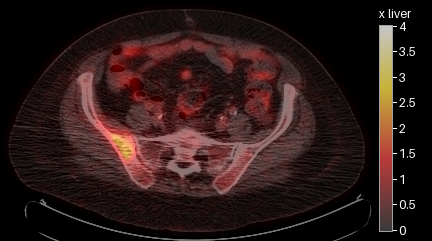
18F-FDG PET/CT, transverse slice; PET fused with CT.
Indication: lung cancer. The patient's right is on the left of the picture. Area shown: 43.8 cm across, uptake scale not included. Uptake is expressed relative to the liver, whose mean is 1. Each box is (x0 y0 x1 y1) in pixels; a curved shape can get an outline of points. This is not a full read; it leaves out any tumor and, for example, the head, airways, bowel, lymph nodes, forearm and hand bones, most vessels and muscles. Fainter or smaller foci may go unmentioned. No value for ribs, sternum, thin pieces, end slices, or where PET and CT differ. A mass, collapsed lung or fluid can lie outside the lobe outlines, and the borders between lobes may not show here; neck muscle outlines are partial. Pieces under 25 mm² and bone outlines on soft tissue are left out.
The slice passes through the pelvis.
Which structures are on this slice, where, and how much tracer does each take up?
Left iliac artery at (228 108 236 115). Right iliac artery: (145 104 160 117). Left iliac vein at (216 122 224 131). The right iliac vein is at (151 116 160 126). The left deep back muscles are at (187 177 211 196), mean uptake 0.3 times the liver's. Right deep back muscles (155 173 178 192): mean uptake 0.3 times the liver's. Left gluteus maximus, (239 169 288 190), mean uptake 0.2 times the liver's. The right gluteus maximus is at outline 77,155 120,176 128,185 121,186 83,172 73,161 72,158, mean uptake 0.3 times the liver's. The left gluteus medius is at outline 303,104 308,107 313,120 311,137 304,150 288,161 245,177 246,171 259,155 294,128, mean uptake 0.3 times the liver's. Right gluteus medius, outline 64,105 69,105 84,125 116,154 122,164 122,171 117,171 77,149 64,137 60,127 60,111, mean uptake 0.4 times the liver's. The right gluteus minimus is at (74 90 90 126). The left iliopsoas is at (226 111 281 142), mean uptake 0.3 times the liver's. The right iliopsoas is at (95 104 150 135), mean uptake 0.5 times the liver's. The left ilium is at outline 286,84 296,91 287,127 255,155 227,191 219,193 213,186 214,181 232,163 238,144 258,143 278,126 283,114, mean uptake 0.7 times the liver's. The right ilium is at outline 86,72 92,74 91,101 97,118 113,134 122,138 134,137 135,157 150,172 152,180 151,185 146,188 131,179 116,150 87,117 77,82 79,76, mean uptake 0.8 times the liver's away from the focus. The sacrum is at (135 129 235 177), mean uptake 0.7 times the liver's.
A focus of increased uptake lies in the right ilium, at (113 135 131 159); peak uptake 2.5 times the liver's mean.